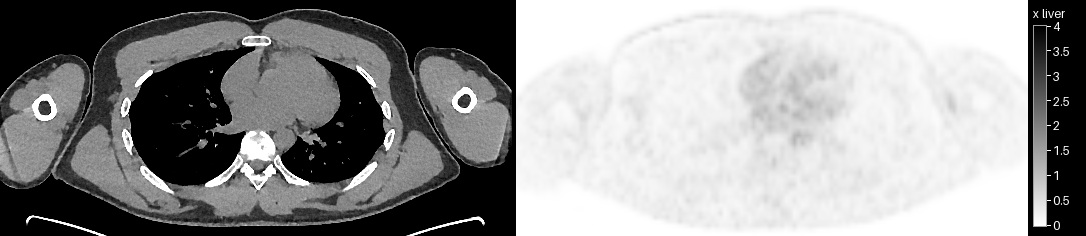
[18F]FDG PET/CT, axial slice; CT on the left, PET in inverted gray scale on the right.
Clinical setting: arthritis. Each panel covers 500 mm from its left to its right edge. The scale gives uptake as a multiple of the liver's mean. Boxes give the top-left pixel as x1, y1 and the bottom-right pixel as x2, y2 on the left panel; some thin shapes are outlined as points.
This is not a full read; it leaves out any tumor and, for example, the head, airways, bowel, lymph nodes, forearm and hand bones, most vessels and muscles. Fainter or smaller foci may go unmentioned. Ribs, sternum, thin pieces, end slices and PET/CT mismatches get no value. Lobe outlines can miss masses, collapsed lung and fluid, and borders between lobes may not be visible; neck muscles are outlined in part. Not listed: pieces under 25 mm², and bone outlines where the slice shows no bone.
Thoracic level.
| Structure | Location | Uptake |
|---|---|---|
| left lower lobe | x1=282 y1=129 x2=377 y2=183 | mean uptake 0.3 times the liver's |
| right lower lobe | x1=129 y1=102 x2=243 y2=184 | mean uptake 0.3 times the liver's |
| right middle lobe | x1=133 y1=47 x2=249 y2=117 | mean uptake 0.2 times the liver's |
| left upper lobe | x1=319 y1=58 x2=384 y2=148 | mean uptake 0.2 times the liver's |
| myocardium | x1=288 y1=77 x2=340 y2=126 | mean uptake 0.5 times the liver's |
| left atrium | x1=234 y1=97 x2=297 y2=126 | mean uptake 0.8 times the liver's |
| right atrium | x1=221 y1=57 x2=257 y2=101 | mean uptake 0.8 times the liver's |
| left ventricle | x1=278 y1=80 x2=328 y2=113 | mean uptake 0.7 times the liver's |
| right ventricle | x1=271 y1=54 x2=327 y2=78 | mean uptake 0.7 times the liver's |
| aorta | x1=275 y1=129 x2=295 y2=149 and x1=259 y1=79 x2=269 y2=91 | mean uptake 0.9 times the liver's |
| left deep back muscles | x1=263 y1=181 x2=305 y2=209 | mean uptake 0.3 times the liver's |
| right deep back muscles | x1=211 y1=179 x2=253 y2=209 | mean uptake 0.3 times the liver's |
| left humerus | x1=453 y1=87 x2=476 y2=112 | mean uptake 0.1 times the liver's |
| right humerus | x1=32 y1=93 x2=56 y2=120 | mean uptake 0.1 times the liver's |
| sternum | x1=242 y1=36 x2=270 y2=45 | - |
| vertebrae (parts of two levels) | x1=235 y1=159 x2=252 y2=177 and x1=264 y1=162 x2=277 y2=175 and x1=247 y1=175 x2=269 y2=189 | - |
| right ribs | x1=137 y1=70 x2=153 y2=86 and x1=121 y1=97 x2=130 y2=115 and x1=123 y1=128 x2=131 y2=152 and outline 238,155 240,155 242,162 226,180 216,186 203,187 204,184 223,173 and x1=140 y1=165 x2=171 y2=192 | - |
| left ribs | x1=355 y1=65 x2=374 y2=86 and x1=381 y1=100 x2=390 y2=118 and x1=385 y1=128 x2=394 y2=149 and outline 277,156 290,173 310,182 311,186 301,186 289,182 274,164 and x1=346 y1=161 x2=377 y2=189 | - |